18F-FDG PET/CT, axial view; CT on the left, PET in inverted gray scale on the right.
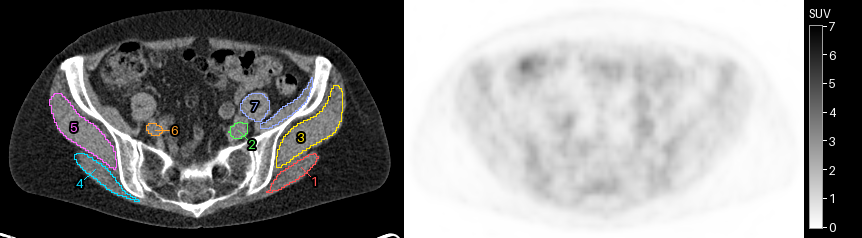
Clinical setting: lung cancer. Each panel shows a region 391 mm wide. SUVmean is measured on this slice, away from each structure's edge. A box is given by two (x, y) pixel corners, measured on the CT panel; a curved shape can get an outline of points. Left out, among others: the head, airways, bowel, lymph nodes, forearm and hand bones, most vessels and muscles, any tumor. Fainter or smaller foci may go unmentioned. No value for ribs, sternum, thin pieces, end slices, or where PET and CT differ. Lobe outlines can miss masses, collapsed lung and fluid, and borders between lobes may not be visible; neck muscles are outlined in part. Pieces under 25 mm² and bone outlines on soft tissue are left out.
Pelvic level.
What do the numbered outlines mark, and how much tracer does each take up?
1: left gluteus maximus, SUVmean 0.7
2: left iliac vein, SUVmean 2.1
3: left gluteus medius, SUVmean 0.9
4: right gluteus maximus, SUVmean 0.7
5: right gluteus medius, SUVmean 0.9
6: right iliac vein
7: left iliopsoas, SUVmean 1.1
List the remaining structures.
Left iliac artery: (236, 116)-(247, 122)
Right iliac artery: (160, 117)-(165, 122)
Right deep back muscles: (162, 203)-(178, 209)
Right gluteus minimus: (73, 103)-(81, 112)
Right iliacus: outline (88, 88) (92, 88) (103, 105) (116, 109) (133, 126) (133, 132) (125, 132) (103, 118) (89, 99); SUVmean 0.8
Right psoas: (131, 94)-(155, 121); SUVmean 1.1
Left ilium: outline (319, 56) (330, 63) (321, 101) (310, 112) (291, 119) (282, 129) (276, 139) (269, 181) (248, 195) (253, 178) (254, 137) (281, 125) (307, 102); SUVmean 1.6
Right ilium: outline (76, 56) (82, 57) (82, 81) (93, 107) (114, 128) (138, 143) (138, 181) (142, 196) (126, 190) (120, 181) (116, 142) (108, 128) (85, 112) (74, 99) (62, 63); SUVmean 1.6
Sacrum: (139, 142)-(253, 216); SUVmean 1.3